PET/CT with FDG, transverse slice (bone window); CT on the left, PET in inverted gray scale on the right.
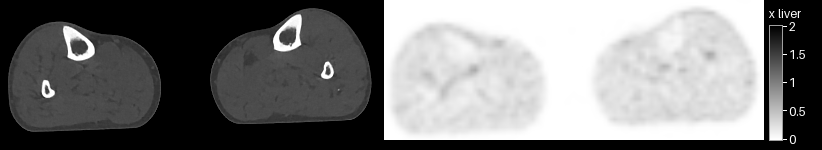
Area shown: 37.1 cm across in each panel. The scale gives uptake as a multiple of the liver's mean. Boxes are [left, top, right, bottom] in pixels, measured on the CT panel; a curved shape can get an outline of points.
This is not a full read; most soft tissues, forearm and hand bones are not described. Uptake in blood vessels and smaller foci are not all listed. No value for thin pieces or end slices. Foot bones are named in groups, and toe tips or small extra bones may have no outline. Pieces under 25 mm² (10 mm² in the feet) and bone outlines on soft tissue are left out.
The slice passes through the lower legs.
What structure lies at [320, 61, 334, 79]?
Left fibula.
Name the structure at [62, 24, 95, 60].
Right tibia, mean uptake 0.1 times the liver's.
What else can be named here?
Left tibia: [272, 14, 302, 53]; mean uptake 0.1 times the liver's
Right fibula: [40, 78, 55, 97]